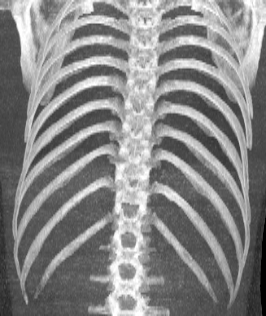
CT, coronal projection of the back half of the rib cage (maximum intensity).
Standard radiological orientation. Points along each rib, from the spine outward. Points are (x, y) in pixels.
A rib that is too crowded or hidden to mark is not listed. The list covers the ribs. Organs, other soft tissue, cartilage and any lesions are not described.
Right 3rd rib: (115, 3) (71, 7)
Right 4th rib: (115, 23) (94, 19)
Right 5th rib: (115, 41) (94, 39) (73, 45)
Right 6th rib: (114, 61) (94, 60) (71, 68)
Right 7th rib: (112, 80) (91, 82) (69, 93)
Right 8th rib: (110, 103) (88, 106) (67, 120)
Right 9th rib: (108, 126) (86, 132) (64, 147)
Right 10th rib: (106, 149) (84, 161) (62, 179)
Right 11th rib: (103, 182) (82, 194) (60, 213)
Right 12th rib: (101, 223) (79, 241) (58, 259)
Left 1st rib: (194, 8)
Left 3rd rib: (173, 4)
Left 4th rib: (174, 23) (194, 20)
Left 5th rib: (173, 42) (194, 39)
Left 6th rib: (172, 64) (193, 63) (214, 69)
Left 7th rib: (170, 85) (190, 86) (210, 97)
Left 8th rib: (167, 107) (188, 111) (208, 126)
Left 9th rib: (166, 131) (186, 139) (205, 156)
Left 10th rib: (164, 154) (183, 168) (203, 186)
Left 11th rib: (161, 188) (182, 203) (201, 227)
Left 12th rib: (160, 225) (179, 249) (199, 273)